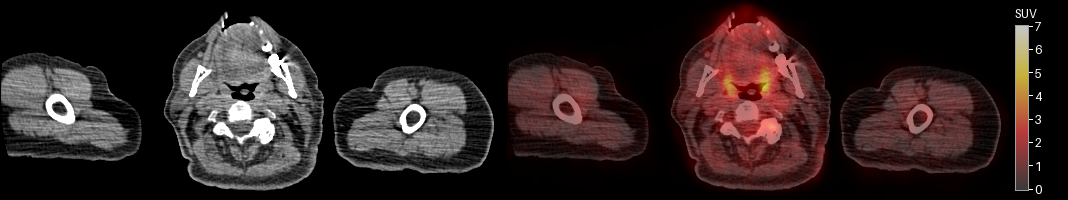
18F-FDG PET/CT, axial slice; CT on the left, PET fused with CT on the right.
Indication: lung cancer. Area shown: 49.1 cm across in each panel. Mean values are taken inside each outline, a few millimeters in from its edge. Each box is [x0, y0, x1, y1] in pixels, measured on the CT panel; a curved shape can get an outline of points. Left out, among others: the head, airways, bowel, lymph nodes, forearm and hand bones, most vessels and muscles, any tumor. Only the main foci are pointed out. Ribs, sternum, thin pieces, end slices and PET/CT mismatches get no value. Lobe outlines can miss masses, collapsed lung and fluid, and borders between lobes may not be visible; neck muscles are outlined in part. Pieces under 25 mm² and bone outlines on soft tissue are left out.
Level of the upper cervical spine.
Left humerus [400, 104, 425, 132]: SUVmean 1.1. Right humerus [45, 93, 74, 123]: SUVmean 1.0. The cervical vertebrae (parts of two levels) are at [229, 102, 250, 119] and [268, 110, 274, 116] and [209, 111, 217, 121] and [254, 119, 273, 142] and [215, 123, 233, 136] and [251, 127, 260, 135].
There is a focus of increased uptake at the level of the upper neck, left of the midline, in front of the spine (peak SUV 5.3 in this picture), at [251, 67, 264, 94]. A focus of increased uptake lies at the level of the upper neck, right of the midline, in front of the spine, at [216, 74, 228, 95]; peak SUV 4.2 in this picture.